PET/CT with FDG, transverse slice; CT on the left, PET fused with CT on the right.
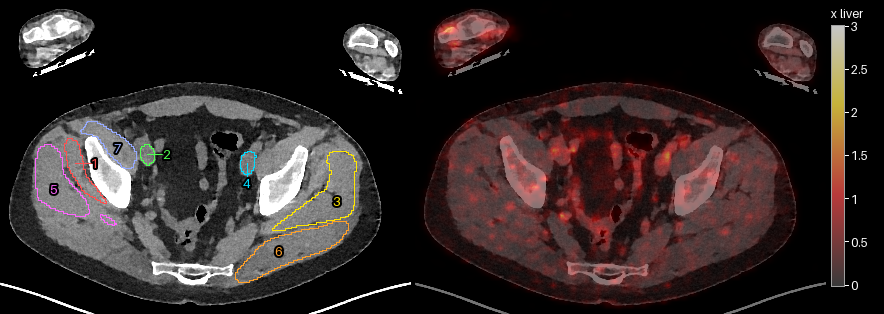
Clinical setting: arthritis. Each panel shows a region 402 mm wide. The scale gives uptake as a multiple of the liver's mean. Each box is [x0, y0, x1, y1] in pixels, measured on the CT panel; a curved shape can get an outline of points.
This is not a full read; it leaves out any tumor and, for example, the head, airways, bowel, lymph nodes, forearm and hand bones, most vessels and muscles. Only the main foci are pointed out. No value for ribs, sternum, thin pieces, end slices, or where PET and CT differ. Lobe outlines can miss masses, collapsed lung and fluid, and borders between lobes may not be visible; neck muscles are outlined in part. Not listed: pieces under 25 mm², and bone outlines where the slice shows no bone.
The slice passes through the pelvis.
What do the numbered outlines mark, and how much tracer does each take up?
1: right gluteus minimus, mean uptake 0.3 times the liver's
2: right external iliac vein
3: left gluteus medius, mean uptake 0.3 times the liver's
4: left external iliac vein, mean uptake 0.9 times the liver's
5: right gluteus medius, mean uptake 0.3 times the liver's
6: left gluteus maximus, mean uptake 0.2 times the liver's
7: right iliopsoas, mean uptake 0.2 times the liver's
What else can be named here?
Left external iliac artery: [250, 141, 262, 153]
Right external iliac artery: [134, 138, 145, 148]
Right gluteus maximus: outline 38,201 84,225 97,226 125,238 146,258 151,273 143,279 64,244 44,227; mean uptake 0.2 times the liver's
Left gluteus minimus: outline 318,148 328,151 319,187 299,207 289,210 306,183 312,154; mean uptake 0.3 times the liver's
Left iliopsoas: [255, 128, 313, 173]; mean uptake 0.3 times the liver's
Left ilium: [259, 147, 307, 215]; mean uptake 0.5 times the liver's
Right ilium: [84, 136, 131, 208]; mean uptake 0.5 times the liver's
Sacrum: [152, 262, 232, 284]; mean uptake 0.3 times the liver's